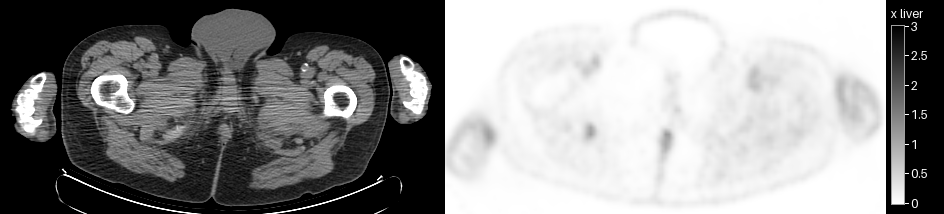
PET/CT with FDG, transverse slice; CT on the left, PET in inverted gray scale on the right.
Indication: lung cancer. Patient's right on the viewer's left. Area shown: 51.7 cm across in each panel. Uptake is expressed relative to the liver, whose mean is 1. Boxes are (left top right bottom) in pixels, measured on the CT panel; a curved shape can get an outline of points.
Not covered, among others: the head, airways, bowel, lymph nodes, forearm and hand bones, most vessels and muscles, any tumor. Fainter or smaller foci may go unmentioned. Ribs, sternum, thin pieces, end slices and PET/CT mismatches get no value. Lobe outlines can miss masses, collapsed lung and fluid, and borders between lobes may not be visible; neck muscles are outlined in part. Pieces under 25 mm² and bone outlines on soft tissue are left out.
Upper thighs.
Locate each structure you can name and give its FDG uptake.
Structures:
Left gluteus maximus: (254 133 340 187); mean uptake 0.2 times the liver's
Right gluteus maximus: (98 120 182 178); mean uptake 0.2 times the liver's
Left femur: (323 85 356 118); mean uptake 0.2 times the liver's
Right femur: (91 74 133 113); mean uptake 0.1 times the liver's